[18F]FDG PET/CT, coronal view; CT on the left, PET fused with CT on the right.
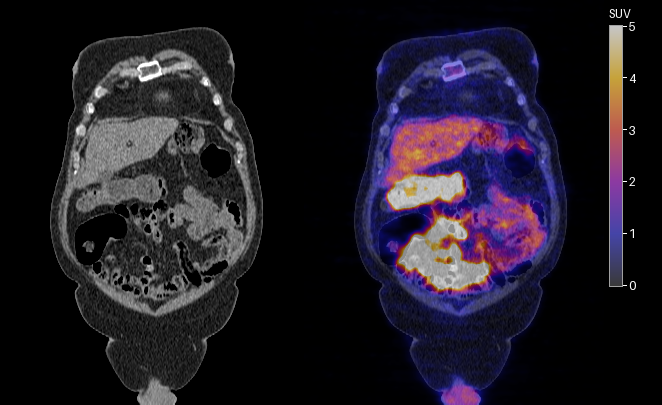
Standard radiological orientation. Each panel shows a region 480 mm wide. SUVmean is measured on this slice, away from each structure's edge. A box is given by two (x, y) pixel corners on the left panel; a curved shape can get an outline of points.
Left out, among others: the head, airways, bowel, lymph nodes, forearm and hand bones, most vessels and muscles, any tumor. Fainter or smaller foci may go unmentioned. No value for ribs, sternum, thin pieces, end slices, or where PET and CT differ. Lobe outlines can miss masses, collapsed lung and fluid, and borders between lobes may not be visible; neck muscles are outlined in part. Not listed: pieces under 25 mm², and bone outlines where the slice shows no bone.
The plane lies in the front part of the trunk.
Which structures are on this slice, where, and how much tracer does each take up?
Gallbladder at (98, 171)-(113, 181). Liver, (77, 118)-(177, 186), SUVmean 2.8. The stomach is at (167, 122)-(203, 151), SUVmean 2.3, below the liver. Sternum: (137, 60)-(160, 80). The right ribs are at (95, 90)-(97, 96) and (86, 103)-(92, 113) and (76, 127)-(79, 132). Left ribs at (203, 77)-(209, 85) and (214, 96)-(220, 104).
Further areas of uptake in the abdomen or pelvis: (94, 216)-(184, 290) and (83, 172)-(158, 209); highest among them: peak above SUV 5, the top of the scale.